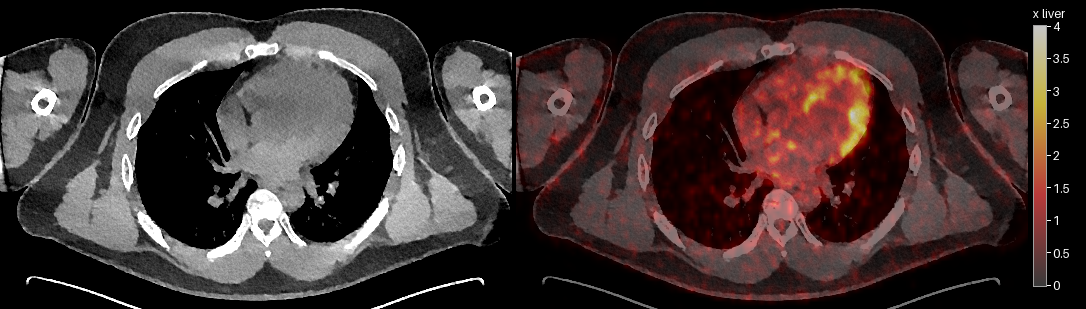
PET/CT with FDG, axial view; left: CT; right: fused PET/CT.
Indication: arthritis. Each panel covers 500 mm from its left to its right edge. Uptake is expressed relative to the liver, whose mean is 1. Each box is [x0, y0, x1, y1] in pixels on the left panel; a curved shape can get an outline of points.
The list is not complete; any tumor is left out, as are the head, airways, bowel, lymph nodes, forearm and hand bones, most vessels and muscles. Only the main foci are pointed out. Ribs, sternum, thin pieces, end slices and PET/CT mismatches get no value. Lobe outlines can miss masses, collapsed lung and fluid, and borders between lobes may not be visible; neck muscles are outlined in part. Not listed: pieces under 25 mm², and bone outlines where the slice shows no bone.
Chest.
| Structure | Location | Uptake |
|---|---|---|
| left lower lobe | [292, 176, 383, 242] | mean uptake 0.4 times the liver's |
| right lower lobe | [138, 174, 257, 248] | mean uptake 0.4 times the liver's |
| right middle lobe | [135, 64, 241, 179] | mean uptake 0.3 times the liver's |
| left upper lobe | [313, 77, 392, 190] | mean uptake 0.3 times the liver's |
| myocardium | outline 320,72 331,72 347,81 353,97 353,120 344,142 328,156 314,159 309,154 325,146 340,128 343,117 340,89 330,80 324,80 311,89 293,117 284,119 278,115 301,84 | mean uptake 2.4 times the liver's |
| left atrium | [243, 137, 308, 179] | mean uptake 1.0 times the liver's |
| right atrium | [217, 103, 250, 150] | mean uptake 1.1 times the liver's |
| left ventricle | [277, 81, 342, 153] | mean uptake 1.1 times the liver's |
| right ventricle | [241, 61, 319, 114] | mean uptake 1.0 times the liver's |
| aorta | [281, 185, 304, 207] | mean uptake 0.9 times the liver's |
| left deep back muscles | [272, 238, 316, 271] | mean uptake 0.2 times the liver's |
| right deep back muscles | [217, 240, 262, 274] | mean uptake 0.4 times the liver's |
| left humerus | [473, 85, 496, 110] | mean uptake 0.3 times the liver's |
| right humerus | [30, 88, 56, 115] | mean uptake 0.3 times the liver's |
| sternum | [244, 43, 278, 58] | - |
| vertebrae (parts of two levels) | [247, 189, 281, 233] and [256, 232, 278, 245] | mean uptake 0.9 times the liver's |
| right ribs | [155, 72, 187, 96] and [127, 112, 140, 139] and [121, 154, 131, 188] and outline 138,212 146,215 159,229 160,237 165,245 161,245 144,230 138,219 and outline 245,215 248,216 250,223 239,245 228,253 209,257 208,252 224,245 236,234 | - |
| left ribs | [338, 60, 376, 90] and [386, 108, 397, 131] and [394, 146, 404, 174] and outline 386,198 387,211 376,227 357,244 346,247 366,227 369,218 and [280, 215, 307, 246] | - |